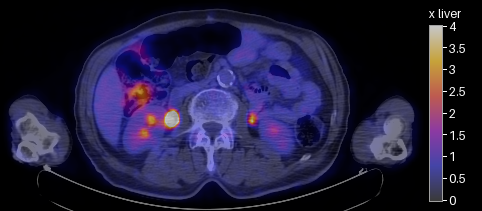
18F-FDG PET/CT, axial view; PET fused with CT.
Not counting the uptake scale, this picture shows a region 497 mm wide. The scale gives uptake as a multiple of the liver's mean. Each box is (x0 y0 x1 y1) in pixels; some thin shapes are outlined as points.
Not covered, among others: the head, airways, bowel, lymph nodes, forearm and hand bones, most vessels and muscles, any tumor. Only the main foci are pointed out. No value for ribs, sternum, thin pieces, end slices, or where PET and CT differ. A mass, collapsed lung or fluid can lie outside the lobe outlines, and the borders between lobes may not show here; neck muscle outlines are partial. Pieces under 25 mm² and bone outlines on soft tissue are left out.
Abdomen.
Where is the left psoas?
At (237 105 246 133).
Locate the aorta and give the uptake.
At (217 69 234 86); mean uptake 0.8 times the liver's.
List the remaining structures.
Right psoas: (176 106 187 132)
Left ribs: (331 113 335 122) and (301 155 310 160)
Liver: (94 65 122 145); mean uptake on this slice 1.0 times the whole liver's mean
Vertebrae (parts of two levels): (183 89 233 148) and outline 202,134 208,138 208,144 211,147 217,137 222,136 225,140 225,146 215,148 212,152 211,169 207,167 208,154 199,145
Right humerus: (16 113 58 155); mean uptake 0.1 times the liver's
Right deep back muscles: (147 147 204 184); mean uptake 0.4 times the liver's
Inferior vena cava: (176 84 198 102)
Right kidney: (123 105 167 153); mean uptake 1.5 times the liver's
Left deep back muscles: (218 146 276 183); mean uptake 0.3 times the liver's
Left kidney: (259 119 291 151); mean uptake 1.2 times the liver's
On PET there is increased uptake at (248 113 256 124), in or next to the left kidney (peak uptake 3.8 times the liver's mean). On PET there is increased uptake at (139 128 148 137) and (146 109 179 129), in or next to the right kidney (highest among them: peak over 4 x liver, where the scale ends).
There is also increased uptake at (129 84 149 107) (peak uptake 3.0 times the liver's mean).